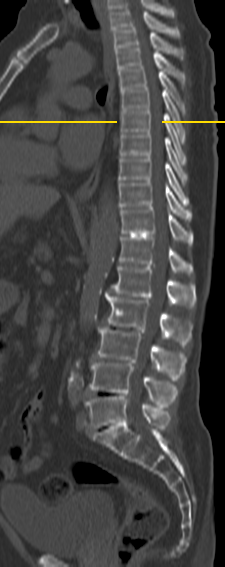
The yellow line on this side view shows where the following axial slice lies.
The line crosses the T7 vertebral body.
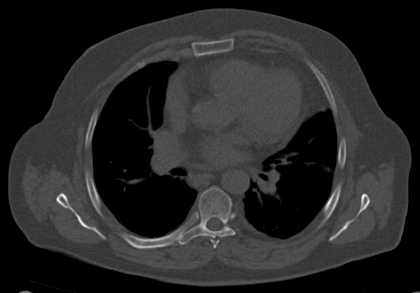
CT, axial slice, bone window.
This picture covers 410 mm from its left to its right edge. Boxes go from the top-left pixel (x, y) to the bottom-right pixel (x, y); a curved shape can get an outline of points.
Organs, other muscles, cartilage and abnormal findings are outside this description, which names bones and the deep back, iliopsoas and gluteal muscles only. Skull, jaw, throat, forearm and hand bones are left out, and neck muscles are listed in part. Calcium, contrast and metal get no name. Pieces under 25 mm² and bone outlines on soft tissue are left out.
The part of T6 is at (210, 240) to (218, 246). The T7 vertebra is at (179, 187) to (235, 243). Left 5th rib at (308, 63) to (335, 112). The left 6th rib is at (338, 140) to (344, 168). Left 7th rib: (318, 184) to (340, 228). Right 5th rib at (85, 110) to (97, 148). Right 6th rib at (87, 172) to (101, 215). Right 7th rib: outline (195, 213) (196, 221) (172, 245) (138, 248) (124, 237) (130, 235) (142, 240) (166, 237) (186, 225). Sternum: (192, 38) to (233, 55). Left scapula: (330, 193) to (369, 239). Right scapula: outline (60, 193) (66, 196) (69, 204) (80, 218) (87, 225) (95, 227) (103, 237) (81, 225) (69, 209) (57, 202) (56, 198). Left deep back muscles at (219, 238) to (261, 260). Right deep back muscles at (173, 238) to (210, 260).